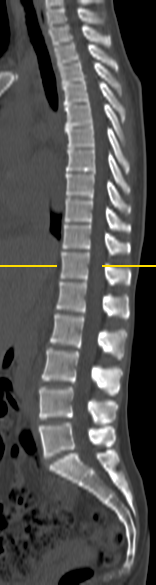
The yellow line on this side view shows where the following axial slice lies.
The slice is at T12.
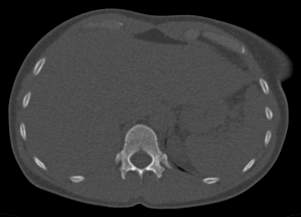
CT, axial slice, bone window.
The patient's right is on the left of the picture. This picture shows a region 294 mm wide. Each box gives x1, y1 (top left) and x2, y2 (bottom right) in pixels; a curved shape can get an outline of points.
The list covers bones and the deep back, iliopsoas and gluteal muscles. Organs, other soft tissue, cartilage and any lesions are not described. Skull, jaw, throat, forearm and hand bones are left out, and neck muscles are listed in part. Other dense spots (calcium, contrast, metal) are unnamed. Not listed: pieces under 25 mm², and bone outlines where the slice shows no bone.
Anatomy:
T12 vertebra: x1=120 y1=124 x2=164 y2=179
Left 7th rib: x1=259 y1=78 x2=268 y2=92
Left 8th rib: x1=266 y1=107 x2=271 y2=118
Left 9th rib: x1=266 y1=130 x2=271 y2=145
Left 10th rib: x1=243 y1=158 x2=254 y2=171
Left 11th rib: x1=204 y1=178 x2=218 y2=183
Left 12th rib: x1=160 y1=154 x2=169 y2=166
Right 7th rib: x1=35 y1=58 x2=44 y2=74
Right 8th rib: x1=22 y1=92 x2=31 y2=106
Right 9th rib: x1=19 y1=122 x2=24 y2=138
Right 10th rib: x1=35 y1=156 x2=44 y2=168
Right 11th rib: x1=70 y1=176 x2=83 y2=182
Right 12th rib: x1=116 y1=155 x2=120 y2=162
Left deep back muscles: x1=146 y1=173 x2=205 y2=200
Right deep back muscles: x1=87 y1=172 x2=137 y2=197